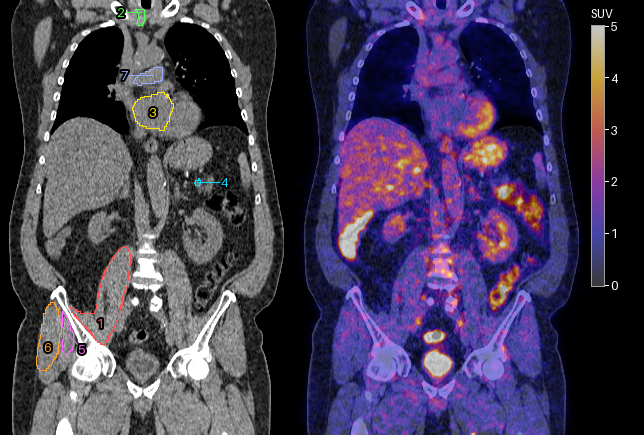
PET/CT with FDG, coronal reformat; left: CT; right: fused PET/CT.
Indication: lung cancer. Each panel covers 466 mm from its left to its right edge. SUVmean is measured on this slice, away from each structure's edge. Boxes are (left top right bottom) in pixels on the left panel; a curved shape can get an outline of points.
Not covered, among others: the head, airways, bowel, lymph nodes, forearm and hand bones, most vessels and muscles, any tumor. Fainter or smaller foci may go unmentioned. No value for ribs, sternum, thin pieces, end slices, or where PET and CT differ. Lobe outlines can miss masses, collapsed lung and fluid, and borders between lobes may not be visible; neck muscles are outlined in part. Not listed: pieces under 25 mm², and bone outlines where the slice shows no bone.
The plane lies in the middle of the trunk.
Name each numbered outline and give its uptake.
1: right iliopsoas, SUVmean about 1.2
2: right thyroid lobe
3: left atrium, SUVmean about 1.2
4: portal and splenic vein
5: right gluteus minimus, SUVmean about 1.2
6: right gluteus medius, SUVmean about 1.2
7: pulmonary artery, SUVmean about 1.7
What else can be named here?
Left adrenal gland: (173 182 187 200)
Right adrenal gland: (117 178 129 198); SUVmean about 2.5
Urinary bladder: (126 349 158 378); peak over SUV 5, where the scale ends
Left kidney: (182 208 222 263); SUVmean about 2.5
Right kidney: (88 212 108 243); SUVmean about 2.2
Liver: (43 118 132 237); SUVmean about 2.3 away from the foci
Left lower lobe: (198 88 246 132); SUVmean about 0.2
Right lower lobe: (51 99 126 130); SUVmean about 0.3
Right middle lobe: (60 75 123 111); SUVmean about 0.5
Left upper lobe: (165 22 233 117); SUVmean about 0.5
Right upper lobe: (64 26 122 81); SUVmean about 0.5
Pancreas: (196 176 213 192)
Spleen: (237 152 249 185); SUVmean about 1.5
Stomach: (168 137 211 168); SUVmean about 3.6; in or next to it: peak over SUV 5, where the scale ends
Left thyroid lobe: (145 9 156 23)
Myocardium: outline 177,94 187,94 192,97 199,109 200,117 197,126 191,132 185,136 172,138 171,136 165,136 163,131 180,131 189,125 192,117 191,111 187,106 175,102; SUVmean about 3.0
Left ventricle: (165 103 191 130); SUVmean about 2.3
Aorta: (146 156 166 216) and (134 47 161 70); SUVmean about 1.8
Left iliac vein: outline 154,309 162,309 164,318 169,322 173,336 171,346 165,340 165,324 153,316 151,312; SUVmean about 1.6
Right iliac vein: (116 294 129 333); SUVmean about 2.1
Inferior vena cava: (134 129 145 138)
Left gluteus medius: (223 304 242 359); SUVmean about 1.3
Left gluteus minimus: (212 319 228 365); SUVmean about 1.0
Left iliopsoas: (163 251 219 346) and (204 369 220 406); SUVmean about 1.1
Left hip bone around the acetabulum: outline 224,291 232,292 235,299 225,307 214,324 207,341 207,355 192,357 185,366 186,374 172,376 167,372 167,366 172,356 175,352 194,344 196,337 205,324 214,316; SUVmean about 1.2
Left pubic bone: (143 379 159 398); SUVmean about 1.3
Right ilium and acetabulum: outline 59,285 64,291 66,305 76,320 97,343 103,345 110,352 116,366 116,372 111,376 106,376 102,372 102,366 100,368 98,362 92,357 79,357 77,355 78,339 74,333 74,328 62,306 59,305 57,298 53,297 52,299 50,297; SUVmean about 1.2
Right pubic body: (127 381 140 396); SUVmean about 1.1
Left clavicle: (161 0 178 16); SUVmean about 1.5
Right clavicle: (111 2 127 18); SUVmean about 1.7
Left femur: (187 358 208 380) and (221 431 226 434); SUVmean about 1.1
Right femur: (71 354 100 381) and (56 418 72 434) and (70 392 75 400); SUVmean about 0.9
Vertebrae (parts of three levels): (149 234 152 237) and (139 244 153 252) and (134 259 161 278) and (134 283 141 288) and (149 285 159 290) and (151 296 161 303) and (133 300 136 303)
Right ribs: (101 21 113 27) and (82 30 89 35) and (71 43 76 50) and (62 60 68 66) and (59 77 62 83) and (54 94 58 100) and (51 111 55 119) and (45 131 48 140) and (40 156 44 162) and (36 184 40 192)
Left ribs: (181 17 192 21) and (201 24 208 27) and (214 34 220 40) and (225 51 230 57) and (231 69 236 78) and (236 88 240 96) and (241 111 246 121) and (249 135 253 143) and (252 161 256 170) and (255 193 259 201)
On PET there is increased uptake at (195 242 197 245), (204 223 208 228) and (204 242 209 246), in or next to the left kidney (highest among them: peak over SUV 5, where the scale ends).
An area of increased uptake lies at the edge of the liver, covering (44 212 76 258); peak over SUV 5, where the scale ends. A focus of increased uptake lies in the liver, at (118 167 124 171); peak over SUV 5, where the scale ends. A focus of increased uptake lies over the pancreas, at (202 186 217 198); peak over SUV 5, where the scale ends.
There is also increased uptake at (129 330 148 342), (203 283 213 303), (195 298 202 305), (220 199 226 203) and (212 276 215 280) (highest among them: peak over SUV 5, where the scale ends), outside the named organs.